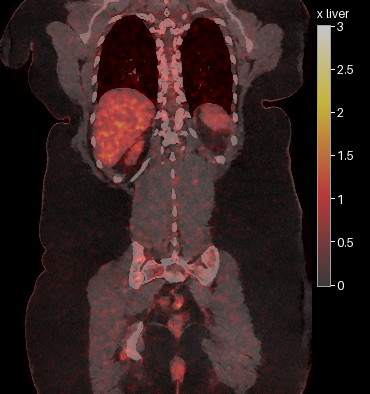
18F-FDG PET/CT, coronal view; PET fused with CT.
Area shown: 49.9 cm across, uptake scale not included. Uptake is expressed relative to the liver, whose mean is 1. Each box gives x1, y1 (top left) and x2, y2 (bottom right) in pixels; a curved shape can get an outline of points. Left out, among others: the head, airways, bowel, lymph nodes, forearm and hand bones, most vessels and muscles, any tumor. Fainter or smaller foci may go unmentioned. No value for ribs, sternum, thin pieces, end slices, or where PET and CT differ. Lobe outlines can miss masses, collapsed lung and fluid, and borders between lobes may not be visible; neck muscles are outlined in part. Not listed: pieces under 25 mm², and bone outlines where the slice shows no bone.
The plane lies in the back part of the trunk.
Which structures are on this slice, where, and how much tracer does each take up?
Outlined structures:
Right kidney: x1=124 y1=140 x2=144 y2=164
Liver: x1=93 y1=88 x2=153 y2=165; here 0.9 times the whole liver's mean
Left lower lobe: x1=182 y1=21 x2=233 y2=113; mean uptake 0.3 times the liver's
Right lower lobe: x1=96 y1=30 x2=157 y2=102; mean uptake 0.3 times the liver's
Left upper lobe: x1=193 y1=16 x2=215 y2=23
Right upper lobe: x1=103 y1=15 x2=148 y2=44; mean uptake 0.2 times the liver's
Spleen: x1=198 y1=103 x2=230 y2=128; mean uptake 0.7 times the liver's
Left deep back muscles: x1=175 y1=136 x2=212 y2=260 and x1=169 y1=0 x2=187 y2=24; mean uptake 0.2 times the liver's
Right deep back muscles: x1=132 y1=146 x2=171 y2=258 and x1=144 y1=0 x2=163 y2=22; mean uptake 0.2 times the liver's
Left gluteus maximus: x1=204 y1=254 x2=256 y2=389; mean uptake 0.2 times the liver's
Right gluteus maximus: x1=88 y1=260 x2=125 y2=393; mean uptake 0.2 times the liver's
Right gluteus medius: x1=119 y1=248 x2=131 y2=285; mean uptake 0.1 times the liver's
Left ilium: x1=201 y1=245 x2=218 y2=282; mean uptake 0.5 times the liver's
Right ilium: x1=128 y1=240 x2=144 y2=288; mean uptake 0.5 times the liver's
Right ischium: x1=126 y1=320 x2=141 y2=360; mean uptake 0.5 times the liver's
Sacrum: x1=140 y1=250 x2=206 y2=284; mean uptake 0.5 times the liver's
Left scapula: outline 216,0 228,0 226,1 228,8 235,16 237,16 242,24 245,34 251,39 251,49 247,48 246,38 241,30 238,20 232,17 223,2
Right scapula: outline 101,0 117,0 108,0 104,5 104,8 93,16 92,22 90,23 88,37 85,42 83,42 79,34 81,31 86,31 88,29 91,16 102,4
Vertebrae (parts of 16 levels): x1=165 y1=9 x2=168 y2=14 and x1=149 y1=13 x2=154 y2=20 and x1=182 y1=13 x2=185 y2=19 and x1=158 y1=18 x2=174 y2=27 and x1=170 y1=26 x2=181 y2=32 and x1=157 y1=28 x2=164 y2=32 and x1=173 y1=39 x2=176 y2=52 and x1=158 y1=41 x2=164 y2=53 and x1=160 y1=54 x2=178 y2=67 and x1=161 y1=68 x2=179 y2=80 and x1=172 y1=81 x2=179 y2=93 and x1=160 y1=83 x2=170 y2=94 and x1=175 y1=95 x2=179 y2=102 and x1=163 y1=96 x2=165 y2=104 and x1=175 y1=109 x2=182 y2=128 and x1=161 y1=110 x2=165 y2=118 and x1=159 y1=123 x2=186 y2=144 and x1=160 y1=145 x2=163 y2=153 and x1=182 y1=145 x2=184 y2=149 and x1=169 y1=151 x2=174 y2=159 and x1=171 y1=168 x2=173 y2=177 and x1=172 y1=189 x2=174 y2=198 and x1=172 y1=205 x2=176 y2=214 and x1=172 y1=223 x2=176 y2=230 and x1=172 y1=238 x2=176 y2=244; mean uptake 0.5 times the liver's
Right ribs: x1=108 y1=14 x2=121 y2=23 and x1=136 y1=14 x2=147 y2=19 and x1=149 y1=28 x2=155 y2=33 and x1=98 y1=36 x2=103 y2=45 and x1=155 y1=38 x2=159 y2=47 and x1=157 y1=51 x2=159 y2=59 and x1=94 y1=56 x2=98 y2=67 and x1=157 y1=65 x2=160 y2=72 and x1=93 y1=75 x2=95 y2=84 and x1=158 y1=80 x2=160 y2=85 and x1=93 y1=91 x2=95 y2=102 and x1=157 y1=91 x2=161 y2=102 and x1=156 y1=111 x2=160 y2=118 and x1=91 y1=113 x2=93 y2=123 and x1=154 y1=129 x2=157 y2=134 and x1=92 y1=136 x2=95 y2=145 and x1=130 y1=159 x2=148 y2=180 and x1=96 y1=160 x2=101 y2=168 and x1=112 y1=175 x2=121 y2=182
Left ribs: x1=196 y1=9 x2=203 y2=12 and x1=214 y1=19 x2=223 y2=24 and x1=182 y1=25 x2=189 y2=30 and x1=176 y1=36 x2=181 y2=44 and x1=225 y1=36 x2=231 y2=44 and x1=176 y1=50 x2=179 y2=59 and x1=230 y1=55 x2=234 y2=63 and x1=178 y1=63 x2=181 y2=72 and x1=232 y1=75 x2=236 y2=84 and x1=179 y1=78 x2=181 y2=87 and x1=180 y1=91 x2=185 y2=102 and x1=232 y1=94 x2=235 y2=102 and x1=184 y1=111 x2=189 y2=117 and x1=232 y1=113 x2=236 y2=120 and x1=190 y1=129 x2=196 y2=138 and x1=230 y1=135 x2=235 y2=144 and x1=214 y1=155 x2=223 y2=162